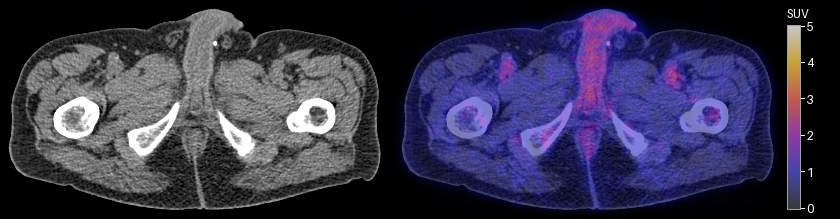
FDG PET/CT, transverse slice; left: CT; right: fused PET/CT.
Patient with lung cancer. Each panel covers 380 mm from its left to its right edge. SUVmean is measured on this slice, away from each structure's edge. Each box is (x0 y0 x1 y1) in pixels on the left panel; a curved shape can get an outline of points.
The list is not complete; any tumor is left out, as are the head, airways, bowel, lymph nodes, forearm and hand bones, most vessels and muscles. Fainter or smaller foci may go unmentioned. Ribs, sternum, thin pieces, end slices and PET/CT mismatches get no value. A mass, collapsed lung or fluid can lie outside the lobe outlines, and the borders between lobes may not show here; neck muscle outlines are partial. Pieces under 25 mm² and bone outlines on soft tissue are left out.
The slice passes through the pelvis.
[{"structure": "left gluteus maximus", "location": "(235 144 348 188)", "uptake": "SUVmean 0.7"}, {"structure": "right gluteus maximus", "location": "(46 146 165 191)", "uptake": "SUVmean 0.8"}, {"structure": "right iliopsoas", "location": "(83 86 96 96)"}, {"structure": "left inferior pubic (ischiopubic) ramus and ischium", "location": "(217 112 253 156)", "uptake": "SUVmean 1.1"}, {"structure": "right inferior pubic (ischiopubic) ramus and ischium", "location": "outline 175,103 179,106 170,128 151,151 138,154 129,145 129,132 162,120", "uptake": "SUVmean 1.2"}, {"structure": "left femur", "location": "(287 97 335 133)", "uptake": "SUVmean 1.1"}, {"structure": "right femur", "location": "(53 97 99 138)", "uptake": "SUVmean 1.0"}]